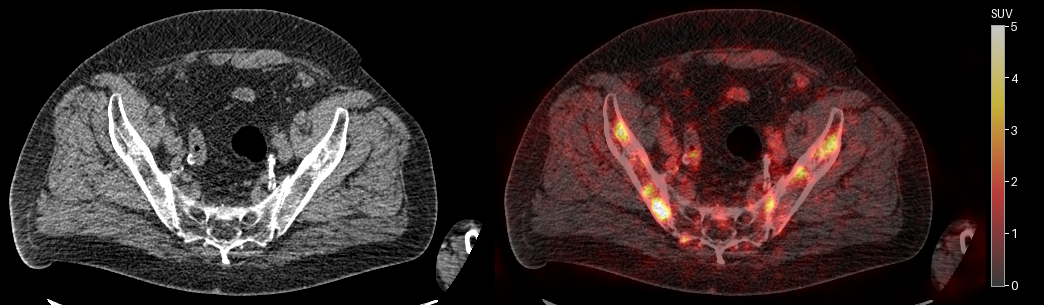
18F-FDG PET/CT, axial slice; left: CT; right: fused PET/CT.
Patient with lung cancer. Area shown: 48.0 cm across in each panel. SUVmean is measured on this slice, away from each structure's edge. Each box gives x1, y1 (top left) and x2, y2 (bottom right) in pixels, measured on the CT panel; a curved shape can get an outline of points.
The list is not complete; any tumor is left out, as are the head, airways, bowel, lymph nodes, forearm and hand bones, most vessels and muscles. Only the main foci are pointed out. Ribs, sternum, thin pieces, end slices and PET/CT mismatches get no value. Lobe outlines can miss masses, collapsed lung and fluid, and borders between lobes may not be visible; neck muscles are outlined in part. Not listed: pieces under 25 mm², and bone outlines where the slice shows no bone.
Pelvis.
The left iliac artery is at x1=276 y1=134 x2=292 y2=153. Right iliac artery at x1=165 y1=126 x2=172 y2=140. Left iliac vein: x1=278 y1=145 x2=292 y2=162. Right iliac vein: x1=165 y1=135 x2=181 y2=153. Left paraspinal muscles, x1=238 y1=246 x2=258 y2=262, mean SUV 0.6. The right paraspinal muscles are at x1=188 y1=243 x2=217 y2=260, mean SUV 0.7. The left gluteus maximus is at x1=273 y1=220 x2=398 y2=260, mean SUV 0.3. Right gluteus maximus, x1=38 y1=197 x2=175 y2=256, mean SUV 0.3. The left gluteus medius is at x1=310 y1=126 x2=401 y2=217, mean SUV 0.4. Right gluteus medius, x1=50 y1=106 x2=141 y2=203, mean SUV 0.6. Left gluteus minimus, outline 359,117 369,118 375,123 366,154 340,182 328,185 325,178 344,159 350,147 353,121, mean SUV 0.7. The right gluteus minimus is at outline 91,95 103,98 107,136 126,164 127,174 108,162 94,137 88,111, mean SUV 0.8. Left iliopsoas muscle, x1=290 y1=92 x2=364 y2=153, mean SUV 0.6. Right iliopsoas muscle x1=108 y1=78 x2=163 y2=143: mean SUV 0.5. The left iliac bone is at outline 338,107 345,108 350,116 344,153 287,230 279,235 275,216 286,185 303,159 328,132, mean SUV 1.5. Right iliac bone outline 114,93 121,96 127,119 167,183 173,211 173,219 167,225 157,216 127,163 114,150 108,119 108,102: mean SUV 1.7 outside the focus. The sacrum is at outline 166,179 192,200 188,215 199,223 205,221 202,208 205,206 251,208 267,199 274,192 274,185 276,188 285,180 285,189 273,216 273,236 265,245 245,241 229,248 225,254 227,262 222,261 218,247 202,238 185,242 177,233 179,229, mean SUV 1.0.
A focus of increased uptake lies in the right iliac bone, at x1=158 y1=201 x2=172 y2=218; peak above the display maximum of SUV 5.